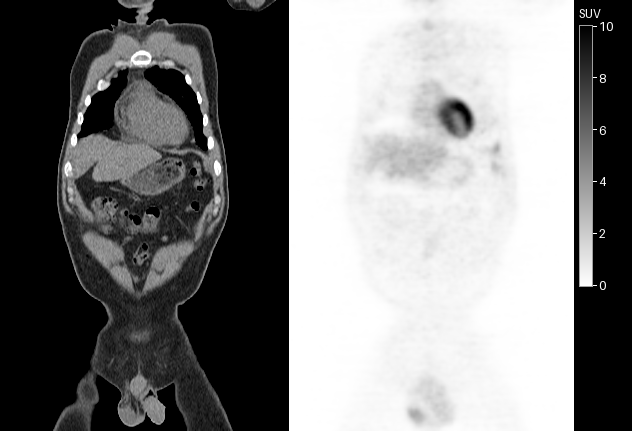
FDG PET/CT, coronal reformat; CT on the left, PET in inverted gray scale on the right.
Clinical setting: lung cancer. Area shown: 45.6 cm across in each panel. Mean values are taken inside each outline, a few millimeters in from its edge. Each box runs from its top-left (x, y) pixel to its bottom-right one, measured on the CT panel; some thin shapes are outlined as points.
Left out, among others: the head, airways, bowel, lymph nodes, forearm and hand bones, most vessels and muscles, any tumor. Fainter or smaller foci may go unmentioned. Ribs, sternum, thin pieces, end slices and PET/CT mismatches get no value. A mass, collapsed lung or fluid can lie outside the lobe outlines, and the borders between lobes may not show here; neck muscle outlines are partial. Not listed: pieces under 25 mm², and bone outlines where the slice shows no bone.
The plane lies in the front part of the trunk.
Liver (73, 135) to (161, 181): SUVmean 2.3. Right middle lobe (78, 92) to (117, 136): SUVmean 0.4, well below the liver. Left upper lobe outline (153, 66) (157, 66) (160, 69) (175, 69) (185, 77) (185, 83) (194, 92) (199, 105) (202, 118) (201, 132) (206, 139) (206, 147) (202, 147) (197, 143) (194, 127) (186, 112) (171, 96) (160, 91) (152, 81) (146, 78) (144, 71): SUVmean 0.8, well below the liver. Right upper lobe: (104, 69) to (125, 93). Stomach, (120, 157) to (185, 194), SUVmean 1.1, below the liver. Myocardium, (155, 103) to (187, 143), SUVmean 8.0, well above the liver. Left ventricle, (163, 111) to (183, 140), SUVmean 5.3, well above the liver. The right ventricle is at (123, 86) to (166, 143), SUVmean 2.6, similar to the liver. The sternum is at (131, 49) to (150, 66). The right ribs are at (97, 81) to (102, 89) and (85, 96) to (89, 106) and (78, 112) to (82, 123) and (71, 135) to (75, 143) and (64, 161) to (70, 175). Left ribs at (186, 75) to (190, 83) and (198, 94) to (200, 102) and (203, 114) to (207, 125) and (208, 137) to (213, 147) and (214, 159) to (219, 173).
A focus of increased uptake lies in the chest, left of the midline, next to the left upper lobe and a left rib, at (206, 146) to (208, 149); peak SUV 3.4 in this picture.